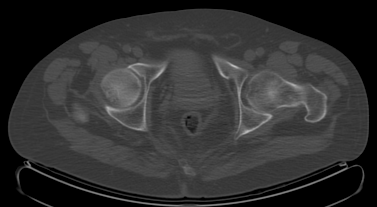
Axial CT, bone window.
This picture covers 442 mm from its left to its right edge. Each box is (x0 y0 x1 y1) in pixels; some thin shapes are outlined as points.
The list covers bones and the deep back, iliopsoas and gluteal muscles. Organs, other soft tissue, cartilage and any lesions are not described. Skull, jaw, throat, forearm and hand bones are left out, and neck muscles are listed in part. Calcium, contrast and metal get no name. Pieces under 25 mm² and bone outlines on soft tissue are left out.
The slice passes through the pelvis.
| Structure | Location |
|---|---|
| left hip bone around the acetabulum | outline 214,56 247,71 249,75 242,83 241,93 251,103 269,111 272,116 256,129 237,138 240,117 237,89 232,80 220,74 |
| right ilium, acetabulum and superior pubic ramus | (106 62 166 130) |
| coccyx or lowest sacrum | (183 166 194 174) |
| left femur | (246 71 326 121) |
| right femur | (100 68 140 107) and (79 113 84 119) |
| left gluteus maximus | outline 324,130 329,132 330,138 318,150 271,160 232,175 219,178 207,176 207,170 211,166 242,149 282,138 308,136 |
| right gluteus maximus | outline 61,122 70,123 100,139 155,157 166,164 167,172 161,177 144,175 78,151 61,135 58,128 |
| right gluteus medius | (48 81 77 118) |
| right gluteus minimus | (73 76 84 99) |
| left iliopsoas | (267 52 297 79) |
| right iliopsoas | (91 46 122 64) |